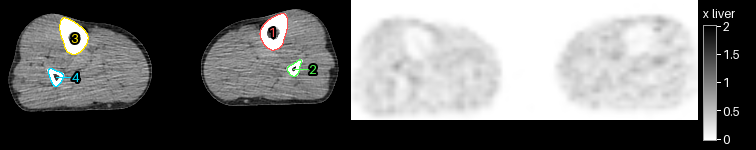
FDG PET/CT, axial slice; left: CT; right: PET, darker meaning more uptake.
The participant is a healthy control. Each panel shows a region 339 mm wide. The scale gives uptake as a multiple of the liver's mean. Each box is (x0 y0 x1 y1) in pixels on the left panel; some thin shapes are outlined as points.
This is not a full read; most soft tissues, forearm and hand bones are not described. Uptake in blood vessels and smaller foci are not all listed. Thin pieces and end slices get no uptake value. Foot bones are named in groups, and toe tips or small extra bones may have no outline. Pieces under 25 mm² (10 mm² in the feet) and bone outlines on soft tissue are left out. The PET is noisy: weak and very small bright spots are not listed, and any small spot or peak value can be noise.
The slice passes through the lower legs.
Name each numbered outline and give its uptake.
1: left tibia, mean uptake 0.3 times the liver's
2: left fibula
3: right tibia, mean uptake 0.2 times the liver's
4: right fibula